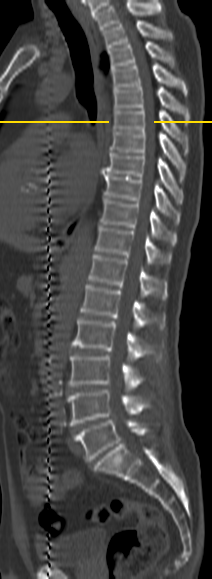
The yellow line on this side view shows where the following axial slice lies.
Level: T6.
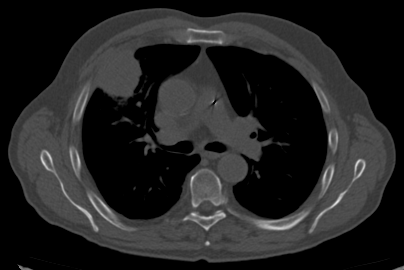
Transverse CT slice, bone window.
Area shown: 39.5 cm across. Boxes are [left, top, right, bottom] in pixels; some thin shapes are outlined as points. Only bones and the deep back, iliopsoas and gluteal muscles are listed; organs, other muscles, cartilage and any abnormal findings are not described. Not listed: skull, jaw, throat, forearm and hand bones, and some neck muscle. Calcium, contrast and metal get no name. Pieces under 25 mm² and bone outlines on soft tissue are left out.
[{"structure": "T6", "location": "[190, 169, 221, 208] and [172, 212, 225, 230]"}, {"structure": "sternum", "location": "[184, 28, 224, 43]"}, {"structure": "left scapula", "location": "outline 358,159 363,159 365,162 361,175 350,185 338,203 318,219 310,231 317,215 330,206 349,185"}, {"structure": "right scapula", "location": "outline 42,150 50,154 55,171 68,196 90,213 97,230 93,228 86,215 65,196 56,176 42,164 40,159"}, {"structure": "left paraspinal muscles", "location": "[212, 221, 248, 242]"}, {"structure": "right paraspinal muscles", "location": "[166, 223, 201, 242]"}, {"structure": "right ribs", "location": "[73, 84, 88, 123] and [70, 147, 80, 180] and outline 89,194 94,194 122,224 134,227 135,230 122,230 105,219 96,210"}, {"structure": "left ribs", "location": "[313, 83, 329, 113] and [329, 130, 337, 153] and [319, 164, 332, 197] and [225, 202, 248, 222] and [253, 212, 306, 230]"}]